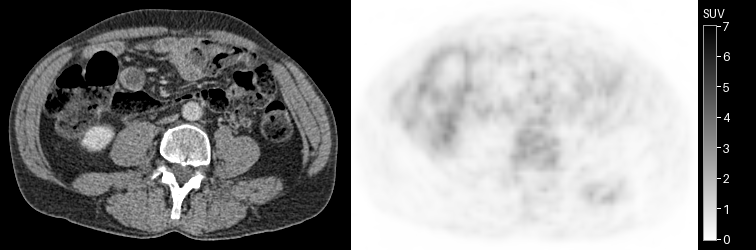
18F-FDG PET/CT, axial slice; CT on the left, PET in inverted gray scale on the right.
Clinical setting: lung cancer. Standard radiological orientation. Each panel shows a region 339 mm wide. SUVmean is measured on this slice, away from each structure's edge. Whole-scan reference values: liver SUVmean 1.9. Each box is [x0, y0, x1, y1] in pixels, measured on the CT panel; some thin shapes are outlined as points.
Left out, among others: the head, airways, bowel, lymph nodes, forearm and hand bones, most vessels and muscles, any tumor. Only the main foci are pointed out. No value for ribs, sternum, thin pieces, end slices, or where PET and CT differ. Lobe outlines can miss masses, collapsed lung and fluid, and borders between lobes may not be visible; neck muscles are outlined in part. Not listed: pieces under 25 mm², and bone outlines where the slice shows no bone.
The slice passes through the abdomen.
Right kidney [81, 126, 113, 150]: SUVmean 2.3, above the liver. Aorta, [182, 102, 202, 121], SUVmean 1.4, below the liver. Left deep back muscles [185, 188, 245, 230]: SUVmean 0.5. Right deep back muscles [109, 180, 168, 228]: SUVmean 0.4. The left psoas is at [215, 128, 256, 174], SUVmean 0.5. Right psoas, [111, 122, 154, 164], SUVmean 0.4. The vertebrae (parts of two levels) are at [160, 125, 210, 165] and [151, 166, 164, 178] and outline 165,172 173,175 178,188 198,175 201,177 199,187 192,187 181,200 181,211 177,218 171,216 174,207 171,188 162,182, SUVmean 1.9.